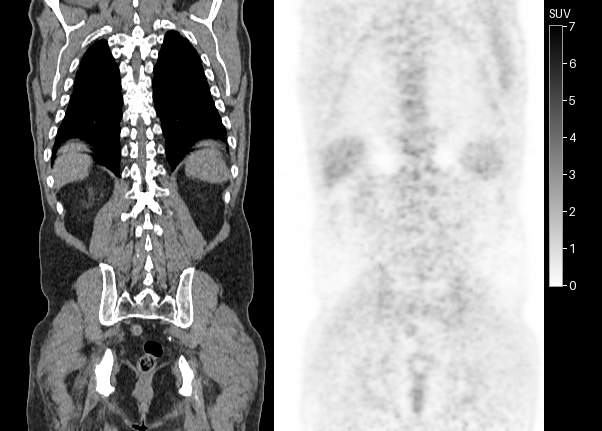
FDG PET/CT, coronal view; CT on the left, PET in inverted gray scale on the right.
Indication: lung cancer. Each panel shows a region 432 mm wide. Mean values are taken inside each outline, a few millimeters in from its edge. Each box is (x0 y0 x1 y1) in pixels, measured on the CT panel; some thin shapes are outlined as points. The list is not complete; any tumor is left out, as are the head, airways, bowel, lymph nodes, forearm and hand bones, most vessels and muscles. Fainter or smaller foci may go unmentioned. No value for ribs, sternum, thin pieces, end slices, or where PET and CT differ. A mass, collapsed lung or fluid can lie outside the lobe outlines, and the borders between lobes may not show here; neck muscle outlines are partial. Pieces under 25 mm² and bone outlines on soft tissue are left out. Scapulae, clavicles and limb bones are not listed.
The plane lies in the back part of the trunk.
Liver (52 142 91 186): SUVmean about 1.9. The left lower lobe is at (152 36 225 168), SUVmean about 0.5. Right lower lobe, (54 60 122 175), SUVmean about 0.5. The left upper lobe is at (166 32 189 44). Right upper lobe (80 41 109 68): SUVmean about 0.6. Spleen (185 141 229 183): SUVmean about 1.5. The left deep back muscles are at (153 204 189 284) and (139 0 159 33), SUVmean about 1.1. The right deep back muscles are at (110 225 143 289) and (112 0 132 35) and (130 219 139 224), SUVmean about 1.0. Left gluteus maximus (202 305 253 430): SUVmean about 0.7. Right gluteus maximus, (42 300 79 428), SUVmean about 0.8. Left gluteus medius (192 272 219 331): SUVmean about 0.9. Right gluteus medius (75 266 101 325): SUVmean about 0.9. The left hip bone is at (176 268 193 327) and (178 356 192 394), SUVmean about 1.4. Right hip bone, (99 262 116 325) and (96 349 114 394), SUVmean about 1.2. The sacrum is at (115 289 175 323), SUVmean about 1.4. Vertebrae (parts of 17 levels) (133 0 137 6) and (134 13 139 23) and (154 21 158 29) and (132 26 142 36) and (116 34 156 50) and (121 49 132 61) and (141 49 148 59) and (140 66 144 80) and (124 67 131 80) and (126 82 147 96) and (127 97 149 111) and (143 112 149 125) and (130 114 136 125) and (130 129 135 138) and (146 129 152 138) and (146 141 156 158) and (130 142 137 156) and (145 161 156 185) and (130 163 140 183) and (124 180 168 211) and (155 202 160 213) and (130 206 136 216) and (122 214 128 220) and (143 214 151 228) and (135 227 140 235) and (157 227 161 233) and (145 236 151 250) and (144 257 152 271) and (143 274 152 284): SUVmean about 1.6. Right ribs at outline 104,26 111,28 111,31 96,36 82,46 82,43 86,37 90,36 94,32 97,32 and (108 36 115 46) and (112 47 120 57) and (69 60 78 72) and (119 62 125 72) and (121 77 126 89) and (65 79 72 91) and (61 96 68 106) and (123 96 126 104) and (56 111 64 123) and (123 111 128 121) and (49 127 56 138) and (121 127 128 136) and (122 146 128 155) and (44 148 50 160) and (122 167 128 177) and (47 176 52 185) and (57 202 61 213). Left ribs at (160 21 175 29) and (182 30 195 44) and (157 36 162 42) and (150 51 157 57) and (201 54 208 65) and (145 62 152 72) and (204 69 212 80) and (145 77 150 87) and (210 86 218 96) and (147 92 151 102) and (215 101 223 111) and (150 107 154 117) and (221 116 229 128) and (152 124 160 132) and (228 137 234 147) and (157 146 162 153) and (232 165 236 177) and (157 165 164 173) and (225 191 229 201).